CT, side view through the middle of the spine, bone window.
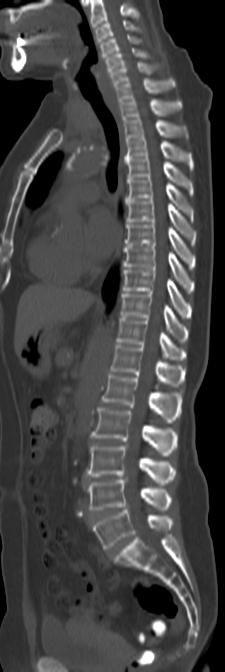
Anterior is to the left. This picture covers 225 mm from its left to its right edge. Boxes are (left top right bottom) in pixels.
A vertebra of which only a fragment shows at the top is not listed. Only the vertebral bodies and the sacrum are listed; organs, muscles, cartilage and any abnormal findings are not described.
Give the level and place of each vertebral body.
The vertebral bodies shown are:
C2: (90 0 106 26) (cut by the top edge)
C3: (96 25 111 38)
C4: (101 41 116 54)
C5: (107 55 120 68)
C6: (112 69 125 82)
C7: (117 84 131 98)
T1: (120 102 136 116)
T2: (125 120 142 137)
T3: (128 139 145 155)
T4: (128 159 150 176)
T5: (129 180 151 197)
T6: (129 201 153 221)
T7: (128 225 154 245)
T8: (126 249 154 267)
T9: (125 272 154 290)
T10: (121 295 150 317)
T11: (118 320 147 343)
T12: (112 346 142 371)
L1: (104 375 136 404)
L2: (95 408 130 438)
L3: (90 447 124 476)
L4: (89 480 124 509)
L5: (94 511 131 546)
Sacrum and coccyx: (114 534 200 659)